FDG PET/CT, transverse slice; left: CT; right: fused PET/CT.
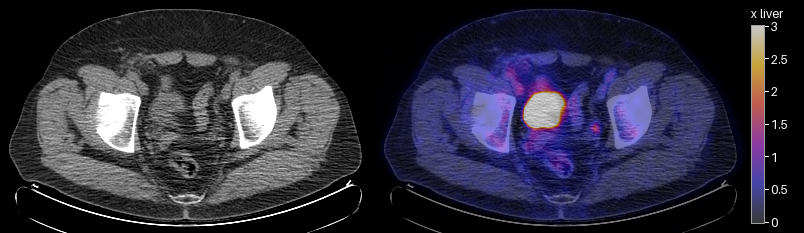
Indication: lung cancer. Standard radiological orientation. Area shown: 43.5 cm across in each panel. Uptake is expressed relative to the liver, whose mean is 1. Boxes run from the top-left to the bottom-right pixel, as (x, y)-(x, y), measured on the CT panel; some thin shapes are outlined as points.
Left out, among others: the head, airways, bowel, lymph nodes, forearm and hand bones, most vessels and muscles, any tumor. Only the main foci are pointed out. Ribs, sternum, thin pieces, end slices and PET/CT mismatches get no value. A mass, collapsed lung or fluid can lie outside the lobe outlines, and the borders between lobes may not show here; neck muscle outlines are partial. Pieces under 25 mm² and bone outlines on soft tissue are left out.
The slice passes through the pelvis.
Urinary bladder (151, 92)-(180, 118): peak above 3 times the liver's mean, the top of the scale. Left external iliac or femoral artery: (229, 72)-(239, 82). Right external iliac or femoral artery at (127, 72)-(138, 80). The left external iliac or femoral vein is at (221, 83)-(231, 100). Right external iliac or femoral vein: (136, 80)-(147, 94). The left gluteus maximus is at (212, 146)-(321, 202), mean uptake 0.2 times the liver's. Right gluteus maximus (45, 146)-(160, 201): mean uptake 0.3 times the liver's. Left gluteus medius, (283, 85)-(335, 148), mean uptake 0.3 times the liver's. The right gluteus medius is at (37, 94)-(75, 149), mean uptake 0.4 times the liver's. The left gluteus minimus is at (268, 84)-(297, 141), mean uptake 0.3 times the liver's. Right gluteus minimus (71, 106)-(101, 143): mean uptake 0.3 times the liver's. The left iliopsoas is at (233, 64)-(284, 93), mean uptake 0.3 times the liver's. Right iliopsoas (85, 68)-(134, 92): mean uptake 0.5 times the liver's. The left ilium and acetabulum are at (232, 86)-(275, 147), mean uptake 0.6 times the liver's. Right ilium and acetabulum (98, 93)-(139, 152): mean uptake 0.7 times the liver's. Coccyx or lowest sacrum: (178, 195)-(201, 203). Right femur at (96, 109)-(112, 122).